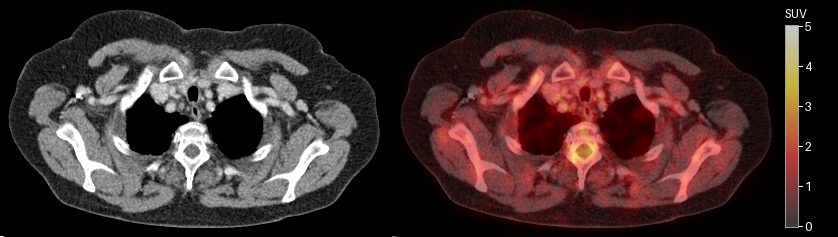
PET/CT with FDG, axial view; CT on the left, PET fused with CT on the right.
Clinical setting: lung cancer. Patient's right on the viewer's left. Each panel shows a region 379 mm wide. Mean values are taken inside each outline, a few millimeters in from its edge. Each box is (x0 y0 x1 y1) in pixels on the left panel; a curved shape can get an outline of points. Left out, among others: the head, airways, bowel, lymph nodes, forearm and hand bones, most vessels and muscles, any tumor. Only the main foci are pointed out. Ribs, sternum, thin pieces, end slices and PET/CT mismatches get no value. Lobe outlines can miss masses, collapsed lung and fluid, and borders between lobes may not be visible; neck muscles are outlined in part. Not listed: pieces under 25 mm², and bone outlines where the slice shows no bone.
Lower neck and top of the chest.
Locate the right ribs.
Outline 148,70 150,72 149,83 132,105 123,112 123,98 136,90 140,77 and (114 138 129 154) and (148 164 157 169).
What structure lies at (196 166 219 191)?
Left deep back muscles, SUVmean 1.2.
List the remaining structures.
Left thyroid lobe: (193 77 210 87)
Right deep back muscles: (157 161 184 189); SUVmean 0.9
Vertebrae (parts of two levels): (180 121 204 131) and (174 137 209 188)
Right scapula: outline 66,122 80,133 88,156 115,173 100,168 94,170 91,173 93,191 84,187 84,173 74,148 57,135 57,130; SUVmean 1.8
Left clavicle: (215 62 239 81); SUVmean 1.8
Right clavicle: (159 61 183 81); SUVmean 1.4
Right upper lobe: (128 97 184 154); SUVmean 0.8
Left upper lobe: (210 97 261 157); SUVmean 0.7
Left scapula: outline 317,139 322,140 328,150 309,162 295,185 294,197 284,201 287,181 284,178 265,181 292,170 302,152; SUVmean 1.8
Right thyroid lobe: (178 77 192 93)
Left ribs: (245 80 265 116) and (253 146 270 160)